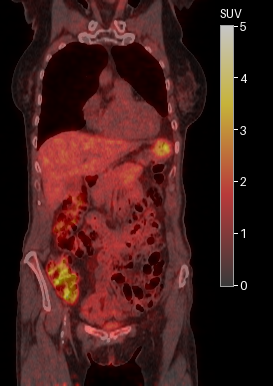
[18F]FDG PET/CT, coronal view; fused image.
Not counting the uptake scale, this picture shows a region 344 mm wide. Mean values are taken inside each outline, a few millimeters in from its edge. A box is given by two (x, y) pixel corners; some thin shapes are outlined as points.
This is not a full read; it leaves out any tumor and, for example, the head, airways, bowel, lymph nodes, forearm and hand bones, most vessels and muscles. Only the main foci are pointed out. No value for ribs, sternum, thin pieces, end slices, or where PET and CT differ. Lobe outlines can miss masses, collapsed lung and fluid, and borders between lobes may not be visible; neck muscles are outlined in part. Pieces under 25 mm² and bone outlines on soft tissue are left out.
The plane lies in the front part of the trunk.
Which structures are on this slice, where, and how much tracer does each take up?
Outlined structures:
Urinary bladder: (103, 322)-(117, 331)
Gallbladder: (65, 176)-(81, 194); SUVmean 1.5
Liver: (39, 131)-(141, 211); SUVmean 1.7
Right lower lobe: outline (46, 129) (65, 130) (59, 130) (58, 132) (47, 136) (40, 142) (39, 145) (37, 145) (38, 133) (40, 131) (45, 131)
Right middle lobe: (38, 94)-(89, 132); SUVmean 0.3
Left upper lobe: (112, 43)-(166, 115); SUVmean 0.3
Right upper lobe: (43, 43)-(105, 96); SUVmean 0.3
Pancreas: (91, 163)-(141, 205); SUVmean 1.7
Stomach: (137, 139)-(171, 164); SUVmean 2.5
Myocardium: (122, 101)-(160, 138); SUVmean 1.0
Right atrium: (82, 94)-(101, 130); SUVmean 0.9
Left ventricle: (130, 105)-(155, 134); SUVmean 1.0
Right ventricle: (100, 86)-(134, 138); SUVmean 1.0
Aorta: (98, 67)-(110, 85)
Right external iliac or femoral artery: (60, 307)-(67, 336)
Right external iliac or femoral vein: (65, 315)-(68, 333)
Pulmonary artery: (114, 79)-(129, 89); SUVmean 0.9
Right gluteus medius: (21, 279)-(30, 314); SUVmean 0.5
Right gluteus minimus: (29, 270)-(40, 310); SUVmean 0.5
Left iliopsoas: (165, 283)-(177, 316); SUVmean 0.6
Right iliopsoas: (45, 281)-(62, 334); SUVmean 0.7
Left ilium: (178, 264)-(188, 288); SUVmean 0.7
Left pubic bone near the pubic tubercle: (110, 326)-(129, 338); SUVmean 1.6
Right ilium: outline (29, 251) (35, 251) (49, 300) (49, 310) (43, 308) (43, 294) (41, 293) (37, 275) (29, 264) (24, 261) (24, 257); SUVmean 0.9
Right pubic bone: (85, 324)-(106, 340); SUVmean 1.6
Left clavicle: (115, 21)-(124, 33)
Right clavicle: (88, 21)-(96, 33)
Sternum: (91, 28)-(120, 42)
Right ribs: (78, 34)-(82, 42) and (58, 43)-(64, 48) and (46, 56)-(50, 61) and (40, 71)-(43, 78) and (38, 96)-(40, 104) and (35, 116)-(38, 125) and (32, 137)-(36, 147) and (35, 161)-(39, 171) and (34, 180)-(39, 186)
Left ribs: (129, 34)-(134, 42) and (144, 47)-(150, 51) and (159, 62)-(163, 66) and (165, 81)-(168, 89) and (167, 103)-(170, 111) and (172, 120)-(176, 128) and (175, 141)-(177, 151) and (170, 167)-(174, 175)